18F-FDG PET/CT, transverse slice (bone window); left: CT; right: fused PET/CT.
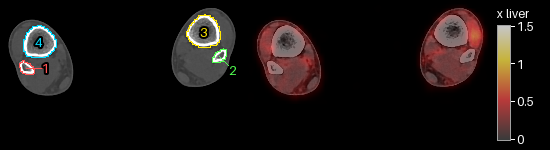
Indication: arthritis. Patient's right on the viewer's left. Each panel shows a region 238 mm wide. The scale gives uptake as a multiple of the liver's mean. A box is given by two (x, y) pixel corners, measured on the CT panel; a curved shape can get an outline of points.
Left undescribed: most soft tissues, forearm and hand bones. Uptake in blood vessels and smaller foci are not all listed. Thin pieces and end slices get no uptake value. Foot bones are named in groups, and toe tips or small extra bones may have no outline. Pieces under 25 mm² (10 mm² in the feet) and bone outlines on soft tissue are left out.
The slice passes through the lower legs.
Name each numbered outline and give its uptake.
1: right fibula
2: left fibula
3: left tibia, mean uptake 0.1 times the liver's
4: right tibia, mean uptake 0.1 times the liver's